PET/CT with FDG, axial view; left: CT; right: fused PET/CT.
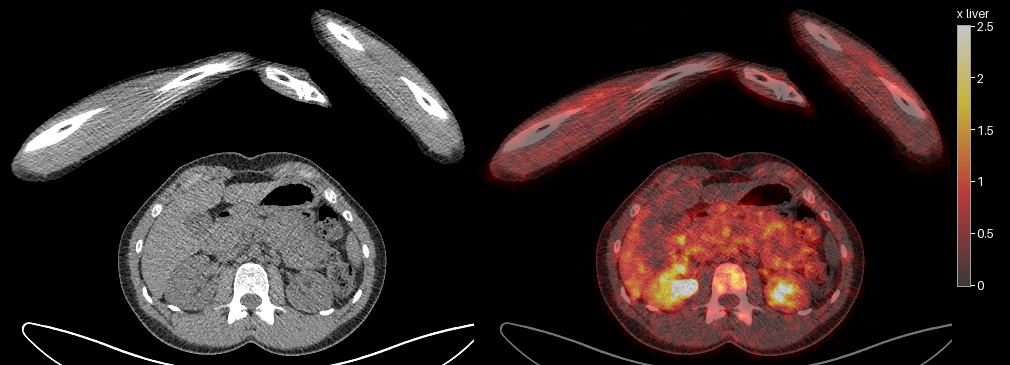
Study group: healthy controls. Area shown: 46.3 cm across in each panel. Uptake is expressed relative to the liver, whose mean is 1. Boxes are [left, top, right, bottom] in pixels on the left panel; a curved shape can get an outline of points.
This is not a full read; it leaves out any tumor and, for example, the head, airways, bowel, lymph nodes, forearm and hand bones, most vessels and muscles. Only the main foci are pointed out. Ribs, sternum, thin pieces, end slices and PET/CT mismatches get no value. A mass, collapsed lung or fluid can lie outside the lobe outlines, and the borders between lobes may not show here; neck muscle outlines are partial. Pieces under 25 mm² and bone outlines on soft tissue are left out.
Abdominal level.
Gallbladder, [186, 214, 211, 237], mean uptake 0.6 times the liver's. Left kidney: [286, 270, 333, 311]. Right kidney at [165, 258, 214, 308]. Liver, outline 214,180 221,180 226,186 245,181 285,182 272,188 256,207 235,211 230,203 222,200 205,213 191,214 185,225 201,240 201,248 173,270 167,289 159,299 155,299 143,282 140,268 149,229 172,200 203,181, here 0.6 times the whole liver's mean. Pancreas [214, 217, 265, 243]: mean uptake 0.9 times the liver's. Spleen at [346, 234, 362, 271]. The stomach is at [237, 181, 319, 214], mean uptake 0.2 times the liver's. The aorta is at [249, 244, 260, 256]. The inferior vena cava is at [217, 246, 236, 260], mean uptake 1.0 times the liver's. The left deep back muscles are at [259, 313, 326, 346], mean uptake 0.2 times the liver's. Right deep back muscles, [173, 313, 246, 343], mean uptake 0.3 times the liver's. Left psoas: [270, 268, 283, 300]. Right psoas: [217, 270, 230, 300]. The vertebrae (parts of two levels) are at [228, 264, 278, 323] and [237, 312, 246, 318] and [257, 312, 264, 318], mean uptake 1.3 times the liver's. Right ribs: [151, 205, 161, 215] and [136, 241, 141, 251] and [143, 287, 152, 301] and [168, 305, 178, 311]. The left ribs are at [325, 192, 335, 201] and [344, 212, 352, 220] and [364, 245, 367, 257] and [353, 290, 361, 301] and [320, 308, 332, 314].
On PET there is increased uptake at [294, 283, 313, 301], in or next to the left kidney (peak above 2.5 times the liver's mean, the top of the scale). On PET there is increased uptake at [183, 276, 189, 281], [193, 279, 219, 300] and [198, 266, 205, 271], in or next to the right kidney (highest among them: peak above 2.5 times the liver's mean, the top of the scale).